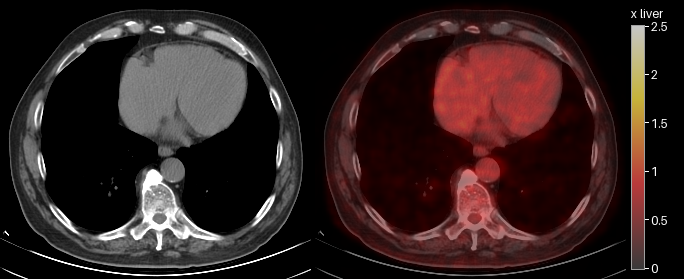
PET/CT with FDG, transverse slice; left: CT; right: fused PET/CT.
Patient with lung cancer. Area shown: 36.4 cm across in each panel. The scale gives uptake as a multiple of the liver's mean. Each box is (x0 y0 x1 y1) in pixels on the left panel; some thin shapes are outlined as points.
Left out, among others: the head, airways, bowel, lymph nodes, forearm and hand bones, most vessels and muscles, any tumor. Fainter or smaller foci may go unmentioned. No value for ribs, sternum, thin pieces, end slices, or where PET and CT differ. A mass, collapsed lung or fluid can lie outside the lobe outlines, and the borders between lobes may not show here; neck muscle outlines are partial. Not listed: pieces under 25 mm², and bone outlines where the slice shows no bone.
The slice passes through the chest.
On this slice:
Left lower lobe: (177 129 278 231); mean uptake 0.2 times the liver's
Right lower lobe: (42 109 156 229); mean uptake 0.2 times the liver's
Right middle lobe: (42 37 135 123); mean uptake 0.1 times the liver's
Left upper lobe: (223 65 278 135); mean uptake 0.2 times the liver's
Myocardium: outline 226,60 238,63 246,72 248,90 243,108 235,121 220,133 209,137 196,136 191,129 211,127 223,120 234,108 242,89 241,74 231,66 217,71 184,104 180,114 176,108 177,96 200,73; mean uptake 0.6 times the liver's
Left atrium: (168 122 185 135)
Right atrium: (119 62 171 131); mean uptake 0.8 times the liver's
Left ventricle: (181 67 241 128); mean uptake 0.8 times the liver's
Right ventricle: (147 45 225 98); mean uptake 0.7 times the liver's
Aorta: (161 157 184 181); mean uptake 0.8 times the liver's
Inferior vena cava: (139 123 157 133) and (124 120 137 132)
Left deep back muscles: (163 233 205 252); mean uptake 0.3 times the liver's
Right deep back muscles: (112 234 155 250); mean uptake 0.3 times the liver's
Sternum: (152 26 162 32)
Vertebrae (parts of two levels): (131 183 186 238) and (157 232 161 249); mean uptake 0.7 times the liver's
Right ribs: (56 50 79 72) and (35 104 42 126) and (38 155 45 178) and (50 206 77 233) and (100 224 127 240)
Left ribs: (240 50 254 61) and (270 89 280 111) and (276 143 281 166) and (253 196 274 225) and outline 180,210 195,226 218,236 215,239 210,239 191,235 187,226 177,217